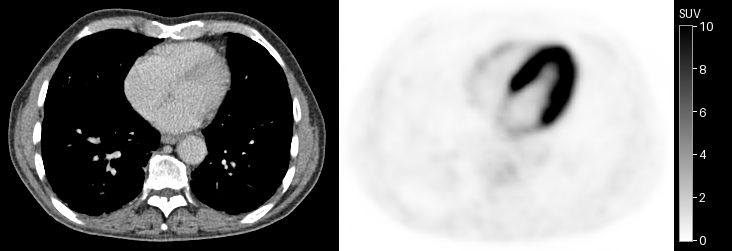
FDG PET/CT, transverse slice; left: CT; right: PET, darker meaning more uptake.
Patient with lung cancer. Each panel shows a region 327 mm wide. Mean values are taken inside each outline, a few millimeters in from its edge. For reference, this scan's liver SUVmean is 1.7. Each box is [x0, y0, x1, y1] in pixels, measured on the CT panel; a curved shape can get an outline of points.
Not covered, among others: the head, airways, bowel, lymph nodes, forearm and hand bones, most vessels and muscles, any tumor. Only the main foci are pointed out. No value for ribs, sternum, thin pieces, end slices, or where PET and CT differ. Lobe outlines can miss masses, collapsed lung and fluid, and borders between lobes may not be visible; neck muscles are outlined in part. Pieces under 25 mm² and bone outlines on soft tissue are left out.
The slice passes through the chest.
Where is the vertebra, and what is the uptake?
At [147, 156, 186, 188] and [147, 197, 186, 215]; SUVmean 1.8.
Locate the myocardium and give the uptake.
Outline 215,56 228,60 232,84 220,110 207,116 204,111 219,87 217,73 192,84 172,86 187,71; above SUV 10, the top of the scale.
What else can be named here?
Left lower lobe: [190, 86, 292, 213]; SUVmean 0.6, well below the liver
Sternum: [158, 24, 182, 38]
Right middle lobe: outline 134,34 143,35 149,39 158,39 160,41 156,42 138,55 129,66 128,70 126,71 125,69 128,68 128,64 124,64 120,70 123,76 125,73 122,80 122,88 123,95 129,105 128,107 115,107 114,105 92,101 91,99 73,99 72,101 64,102 58,107 53,108 48,113 44,113 46,96 48,97 50,95 49,92 47,94 47,89 49,88 50,82 52,88 55,86 53,84 55,81 52,79 53,76 56,77 58,75 57,73 55,74 55,72 62,59 60,64 63,66 68,60 68,56 73,60 79,59 83,64 84,61 82,56 85,56 86,55 84,54 91,50 83,44 86,41 85,44 89,47 91,46 94,59 99,66 115,65 120,60 119,57 124,55 127,56 130,53 131,42 134,44 145,39 141,35 and [89, 31, 108, 44] and [110, 29, 132, 34] and [72, 49, 82, 56]; SUVmean 0.6, well below the liver
Left atrium: [155, 100, 203, 131]; SUVmean 2.0, above the liver
Left ventricle: [173, 74, 218, 111]; SUVmean 3.1, above the liver
Right lower lobe: [41, 100, 158, 208] and [72, 105, 77, 120] and [100, 208, 112, 213] and [58, 195, 69, 205]; SUVmean 0.8, below the liver
Aorta: [176, 136, 206, 164]; SUVmean 1.2, below the liver
Left upper lobe: [218, 34, 286, 118] and [233, 46, 239, 56]; SUVmean 0.9, below the liver
Right ribs: [78, 28, 91, 38] and [38, 82, 46, 105] and [33, 123, 40, 144] and [36, 156, 45, 179] and [143, 184, 149, 198] and [53, 200, 81, 222]
Right atrium: [123, 59, 169, 119]; SUVmean 1.4, below the liver
Right ventricle: [144, 40, 215, 87]; SUVmean 3.8, well above the liver
Left deep back muscles: [170, 209, 218, 230]; SUVmean 0.8
Left ribs: [252, 29, 283, 67] and [293, 100, 300, 121] and [290, 137, 297, 156] and [283, 168, 292, 191] and [185, 186, 190, 200] and [241, 205, 269, 222]
Right deep back muscles: [123, 208, 160, 230]; SUVmean 0.9